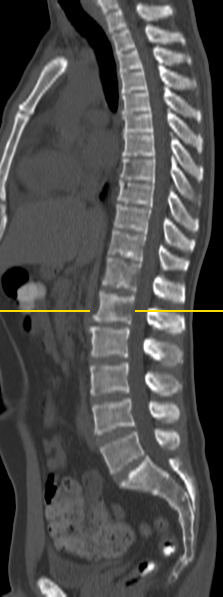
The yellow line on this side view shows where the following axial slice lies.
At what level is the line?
The line runs through the body of L1.
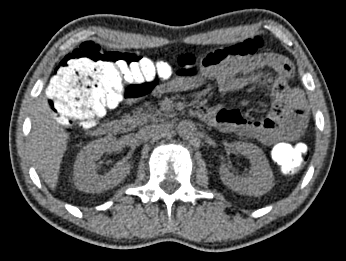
Axial CT, soft-tissue window.
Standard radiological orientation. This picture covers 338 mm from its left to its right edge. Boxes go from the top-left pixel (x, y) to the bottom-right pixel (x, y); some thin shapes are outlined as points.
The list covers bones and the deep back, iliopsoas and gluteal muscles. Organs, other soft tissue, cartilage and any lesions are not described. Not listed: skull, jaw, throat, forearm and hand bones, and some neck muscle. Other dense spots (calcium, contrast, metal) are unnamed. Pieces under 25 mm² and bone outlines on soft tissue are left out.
[{"structure": "L1 vertebra", "location": "outline (170, 144) (180, 145) (189, 153) (190, 186) (210, 193) (212, 197) (176, 198) (170, 204) (168, 215) (163, 198) (142, 201) (127, 190) (143, 187) (150, 181) (151, 154) (161, 145)"}, {"structure": "left 8th rib", "location": "(302, 74) to (314, 89)"}, {"structure": "left 9th rib", "location": "(316, 111) to (323, 129)"}, {"structure": "left 10th rib", "location": "(302, 167) to (312, 186)"}, {"structure": "left 11th rib", "location": "(253, 207) to (270, 217)"}, {"structure": "right 8th rib", "location": "(31, 79) to (41, 95)"}, {"structure": "right 9th rib", "location": "(24, 117) to (30, 133)"}, {"structure": "right 10th rib", "location": "(30, 168) to (40, 186)"}, {"structure": "right 11th rib", "location": "(65, 205) to (81, 217)"}, {"structure": "right 12th rib", "location": "(96, 202) to (110, 209)"}, {"structure": "left deep back muscles", "location": "(176, 199) to (244, 238)"}, {"structure": "right deep back muscles", "location": "(91, 202) to (164, 235)"}, {"structure": "left psoas", "location": "(196, 157) to (206, 184)"}, {"structure": "right psoas", "location": "(138, 162) to (143, 178)"}]